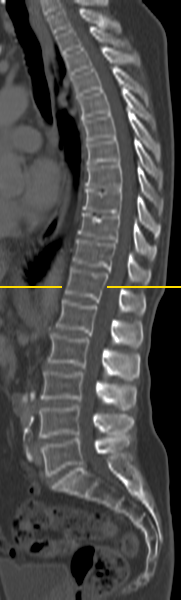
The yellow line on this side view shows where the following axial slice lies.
The line crosses the T12 vertebral body.
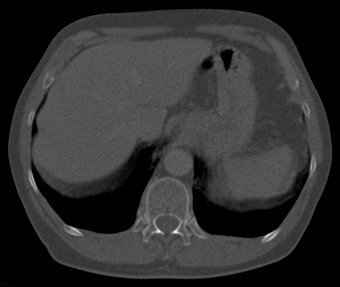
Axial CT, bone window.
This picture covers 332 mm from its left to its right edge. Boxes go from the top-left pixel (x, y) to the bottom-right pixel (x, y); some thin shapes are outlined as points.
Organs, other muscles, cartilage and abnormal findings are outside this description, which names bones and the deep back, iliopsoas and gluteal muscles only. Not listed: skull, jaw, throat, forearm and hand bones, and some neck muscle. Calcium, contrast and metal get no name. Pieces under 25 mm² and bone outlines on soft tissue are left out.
| Structure | Location |
|---|---|
| T12 vertebra | (143, 177) to (190, 244) |
| left 9th rib | (302, 100) to (308, 114) |
| left 10th rib | (311, 154) to (315, 174) |
| left 11th rib | (262, 228) to (279, 241) |
| left 12th rib | (189, 218) to (207, 238) |
| right 8th rib | (43, 74) to (53, 87) |
| right 9th rib | (28, 109) to (33, 122) |
| right 10th rib | (28, 169) to (36, 191) |
| right 11th rib | (63, 223) to (81, 235) |
| right 12th rib | (133, 216) to (144, 230) |
| left deep back muscles | (172, 242) to (250, 265) |
| right deep back muscles | (86, 236) to (161, 261) |